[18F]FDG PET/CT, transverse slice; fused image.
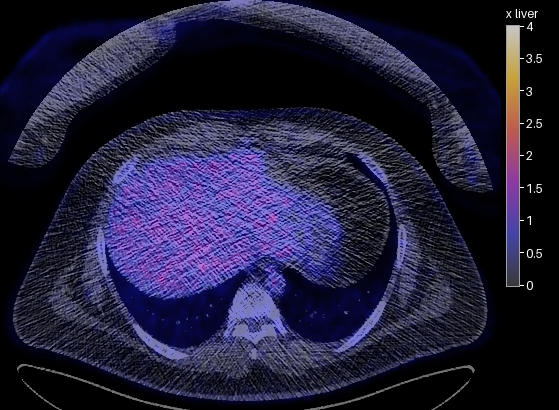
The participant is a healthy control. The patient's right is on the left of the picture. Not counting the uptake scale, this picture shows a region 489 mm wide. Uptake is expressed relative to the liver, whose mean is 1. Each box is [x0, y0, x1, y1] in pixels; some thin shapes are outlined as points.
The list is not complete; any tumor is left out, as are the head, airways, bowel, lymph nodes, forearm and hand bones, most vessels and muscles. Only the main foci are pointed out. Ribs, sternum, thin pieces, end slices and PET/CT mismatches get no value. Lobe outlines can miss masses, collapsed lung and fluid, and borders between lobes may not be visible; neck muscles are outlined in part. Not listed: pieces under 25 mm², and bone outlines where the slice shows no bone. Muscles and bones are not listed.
Lower chest and upper abdomen.
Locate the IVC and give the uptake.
At [219, 254, 244, 273]; about 1.1 x liver.
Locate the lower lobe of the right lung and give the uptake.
Outline 108,253 126,279 154,296 179,297 198,293 230,279 245,268 247,273 234,291 215,332 199,344 176,347 149,335 128,310 114,284; about 0.4 x liver.
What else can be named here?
Aorta: [265, 271, 285, 292]; about 0.9 x liver
Stomach with its contents: [298, 185, 336, 262]; about 0.6 x liver
Lower lobe of the left lung: outline 375,182 380,182 387,190 396,225 396,250 390,278 370,315 350,335 330,342 312,341 295,332 283,315 282,300 286,292 283,268 296,268 306,276 326,283 350,282 365,271 380,250 389,226 388,202; about 0.3 x liver
Upper lobe of the left lung: outline 348,154 364,162 365,166 379,181 374,183 359,170 355,169 349,163
Liver: [106, 148, 305, 293]; mean uptake on this slice 1.0 times the whole liver's mean